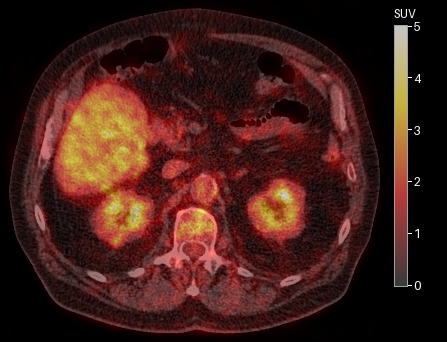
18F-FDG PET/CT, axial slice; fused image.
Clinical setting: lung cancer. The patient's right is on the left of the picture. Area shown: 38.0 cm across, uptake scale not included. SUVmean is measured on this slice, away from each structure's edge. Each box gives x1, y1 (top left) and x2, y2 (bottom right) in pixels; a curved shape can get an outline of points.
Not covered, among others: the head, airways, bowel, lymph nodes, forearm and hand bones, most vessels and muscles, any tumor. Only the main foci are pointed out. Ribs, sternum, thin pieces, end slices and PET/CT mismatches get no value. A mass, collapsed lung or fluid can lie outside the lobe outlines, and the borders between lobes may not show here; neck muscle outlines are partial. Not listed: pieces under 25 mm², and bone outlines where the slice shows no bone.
Abdominal level.
| Structure | Location | Uptake |
|---|---|---|
| left adrenal gland | x1=237 y1=169 x2=246 y2=177 | - |
| left kidney | x1=247 y1=178 x2=305 y2=239 | SUVmean 2.5, similar to the liver |
| right kidney | x1=92 y1=189 x2=154 y2=245 | SUVmean 2.6, similar to the liver |
| liver | x1=54 y1=84 x2=148 y2=194 | SUVmean 2.8 |
| pancreas | x1=161 y1=117 x2=190 y2=151 | SUVmean 1.4, below the liver |
| aorta | x1=191 y1=174 x2=217 y2=202 | SUVmean 2.0, below the liver |
| inferior vena cava | x1=161 y1=160 x2=186 y2=177 | SUVmean 1.8, below the liver |
| left deep back muscles | x1=201 y1=271 x2=270 y2=311 | SUVmean 0.8 |
| right deep back muscles | x1=115 y1=271 x2=185 y2=308 | SUVmean 0.8 |
| right psoas | x1=160 y1=234 x2=166 y2=243 | - |
| vertebrae (parts of two levels) | x1=154 y1=207 x2=228 y2=273 and x1=187 y1=281 x2=197 y2=294 | SUVmean 2.3 |
| right ribs | x1=38 y1=156 x2=46 y2=166 and x1=35 y1=204 x2=43 y2=228 and x1=127 y1=268 x2=142 y2=276 and x1=87 y1=271 x2=105 y2=280 | - |
| left ribs | x1=348 y1=163 x2=354 y2=179 and x1=340 y1=218 x2=350 y2=242 and x1=238 y1=268 x2=253 y2=276 and x1=281 y1=275 x2=300 y2=285 | - |
Increased uptake in or close to the left kidney lies at x1=280 y1=191 x2=288 y2=200; peak above SUV 5, the top of the scale. Increased uptake in or close to the right kidney lies at x1=132 y1=206 x2=138 y2=216; peak SUV 4.8 in this picture.